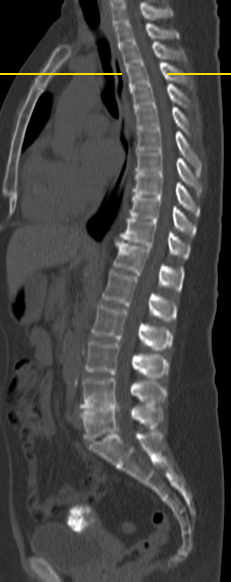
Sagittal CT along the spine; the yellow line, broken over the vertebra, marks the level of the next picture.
The line runs through the body of T4.
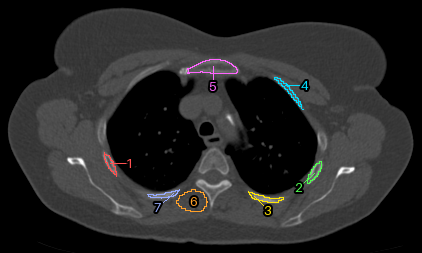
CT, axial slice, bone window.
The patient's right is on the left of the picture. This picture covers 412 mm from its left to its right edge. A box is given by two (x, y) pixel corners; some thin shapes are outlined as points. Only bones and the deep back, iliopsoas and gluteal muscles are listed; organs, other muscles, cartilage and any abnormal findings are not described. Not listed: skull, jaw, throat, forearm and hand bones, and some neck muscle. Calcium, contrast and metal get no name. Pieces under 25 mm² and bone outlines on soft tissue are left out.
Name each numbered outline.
1: right 4th rib
2: left 4th rib
3: left 5th rib
4: left 2nd rib
5: sternum
6: right deep back muscles
7: right 5th rib
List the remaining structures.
T4 vertebra: (199, 147)-(227, 174) and (196, 180)-(230, 205)
Left 3rd rib: (318, 132)-(326, 151)
Right 2nd rib: (127, 64)-(161, 89)
Right 3rd rib: (97, 120)-(106, 143)
Left scapula: outline (341, 166) (352, 166) (354, 169) (350, 173) (340, 175) (332, 189) (304, 211) (300, 222) (285, 225) (284, 223) (289, 218) (297, 215) (327, 192)
Right scapula: outline (74, 156) (83, 159) (90, 178) (98, 187) (120, 204) (132, 206) (140, 215) (114, 212) (110, 199) (90, 182) (84, 168) (68, 162) (67, 158)
Left deep back muscles: (218, 191)-(247, 213)